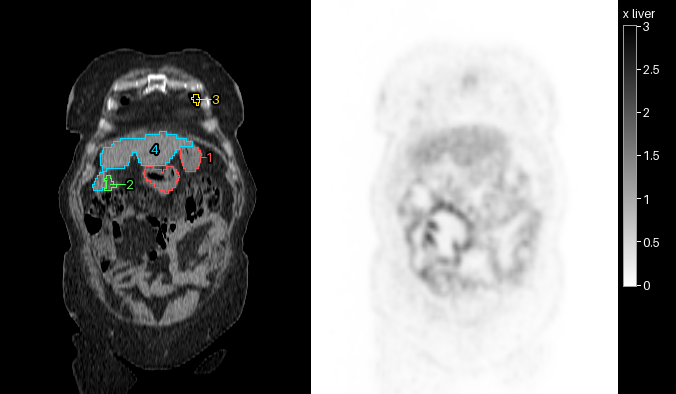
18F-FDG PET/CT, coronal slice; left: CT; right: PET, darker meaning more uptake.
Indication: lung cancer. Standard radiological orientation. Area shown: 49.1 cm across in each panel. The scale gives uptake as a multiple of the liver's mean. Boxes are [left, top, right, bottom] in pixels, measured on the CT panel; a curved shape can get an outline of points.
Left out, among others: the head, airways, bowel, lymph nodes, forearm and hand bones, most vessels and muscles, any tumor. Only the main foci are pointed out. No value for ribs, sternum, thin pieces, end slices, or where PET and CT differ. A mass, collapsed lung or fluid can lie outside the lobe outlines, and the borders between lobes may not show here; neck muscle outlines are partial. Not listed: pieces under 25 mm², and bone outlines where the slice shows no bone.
The plane lies in the front part of the trunk.
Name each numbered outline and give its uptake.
1: stomach, mean uptake 0.6 times the liver's
2: gallbladder
3: left upper lobe
4: liver, mean uptake on this slice 0.9 times the whole liver's mean
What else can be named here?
Right middle lobe: [122, 100, 125, 102]
Sternum: [147, 75, 166, 93]